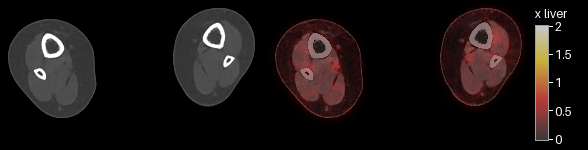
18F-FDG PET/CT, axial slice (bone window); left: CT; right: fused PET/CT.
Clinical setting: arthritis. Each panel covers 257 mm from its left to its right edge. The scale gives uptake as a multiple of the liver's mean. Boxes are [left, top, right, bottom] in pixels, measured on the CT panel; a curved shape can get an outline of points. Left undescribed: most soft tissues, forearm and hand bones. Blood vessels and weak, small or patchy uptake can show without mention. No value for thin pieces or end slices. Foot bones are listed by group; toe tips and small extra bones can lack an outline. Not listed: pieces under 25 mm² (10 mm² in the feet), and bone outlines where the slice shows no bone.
The slice passes through the lower legs.
Outlined structures:
Left fibula: [223, 55, 234, 68]
Right fibula: [34, 67, 45, 80]
Left tibia: [203, 22, 225, 49]; mean uptake 0.1 times the liver's
Right tibia: [40, 33, 64, 58]; mean uptake 0.1 times the liver's